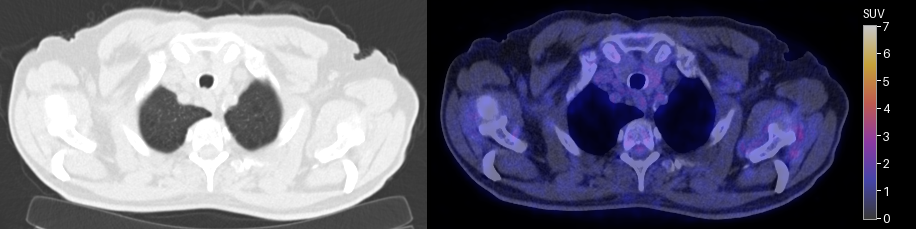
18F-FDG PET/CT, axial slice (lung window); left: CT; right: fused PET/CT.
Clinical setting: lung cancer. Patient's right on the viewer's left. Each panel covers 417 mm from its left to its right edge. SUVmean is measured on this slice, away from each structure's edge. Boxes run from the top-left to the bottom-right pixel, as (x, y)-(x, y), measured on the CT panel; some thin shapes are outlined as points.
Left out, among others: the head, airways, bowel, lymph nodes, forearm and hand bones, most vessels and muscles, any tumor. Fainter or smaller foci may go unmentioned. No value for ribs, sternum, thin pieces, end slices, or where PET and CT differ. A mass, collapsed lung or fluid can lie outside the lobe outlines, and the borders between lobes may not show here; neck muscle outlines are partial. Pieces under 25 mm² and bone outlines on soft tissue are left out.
Level of the thoracic inlet.
Anatomy and uptake:
- Upper lobe of the left lung: (225, 80)-(281, 150); mean SUV 0.5
- Upper lobe of the right lung: (139, 86)-(210, 153); mean SUV 0.5
- Left lobe of the thyroid: (210, 64)-(230, 91); mean SUV 1.8
- Right lobe of the thyroid: (184, 64)-(209, 82)
- Left paraspinal muscles: (216, 163)-(241, 188); mean SUV 0.9
- Right paraspinal muscles: (172, 162)-(204, 187); mean SUV 0.8
- Left clavicle: (223, 44)-(240, 62)
- Right clavicle: (171, 43)-(189, 62); mean SUV 1.6
- Left humerus: (346, 112)-(365, 126)
- Right humerus: (42, 94)-(72, 121); mean SUV 1.0
- Left scapula: outline (342, 121) (359, 127) (370, 125) (363, 140) (346, 153) (358, 172) (358, 178) (348, 192) (344, 189) (347, 175) (343, 164) (338, 159) (321, 162) (316, 156) (318, 150) (336, 141) (337, 127); mean SUV 1.1
- Right scapula: outline (71, 114) (75, 117) (75, 130) (95, 143) (95, 147) (90, 152) (71, 147) (65, 153) (62, 166) (68, 178) (64, 180) (50, 167) (51, 159) (64, 147) (64, 142) (50, 133) (47, 123) (60, 122); mean SUV 1.0
- Sternum: (179, 32)-(233, 52)
- Vertebrae (parts of two levels): (192, 122)-(222, 150) and outline (222, 152) (227, 152) (227, 156) (211, 174) (209, 190) (205, 169) (189, 156) (195, 154) (203, 160) (213, 160) and (231, 160)-(242, 170); mean SUV 1.5
- Right ribs: (135, 52)-(164, 101) and (125, 128)-(148, 155) and (187, 131)-(191, 140)
- Left ribs: (246, 48)-(279, 90) and outline (300, 109) (302, 111) (295, 130) (284, 144) (279, 145) (280, 132) (288, 122) (294, 119) and (223, 129)-(229, 139) and (243, 160)-(251, 166)